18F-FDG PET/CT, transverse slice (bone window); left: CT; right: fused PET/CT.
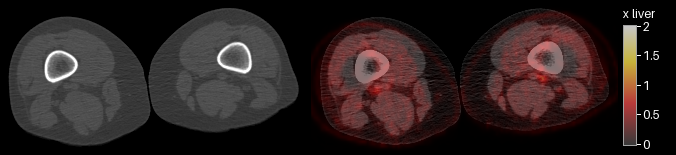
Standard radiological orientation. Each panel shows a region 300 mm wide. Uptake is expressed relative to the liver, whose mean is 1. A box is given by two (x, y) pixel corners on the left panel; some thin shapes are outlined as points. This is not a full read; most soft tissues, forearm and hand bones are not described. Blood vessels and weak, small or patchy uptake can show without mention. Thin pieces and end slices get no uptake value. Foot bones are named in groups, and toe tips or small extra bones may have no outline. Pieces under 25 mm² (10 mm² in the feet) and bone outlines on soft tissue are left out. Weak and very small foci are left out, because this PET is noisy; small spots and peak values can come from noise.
Thighs.
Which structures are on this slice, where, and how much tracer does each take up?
Left femur (216, 41)-(252, 74): mean uptake 0.2 times the liver's. Right femur, (44, 50)-(77, 83), mean uptake 0.2 times the liver's.